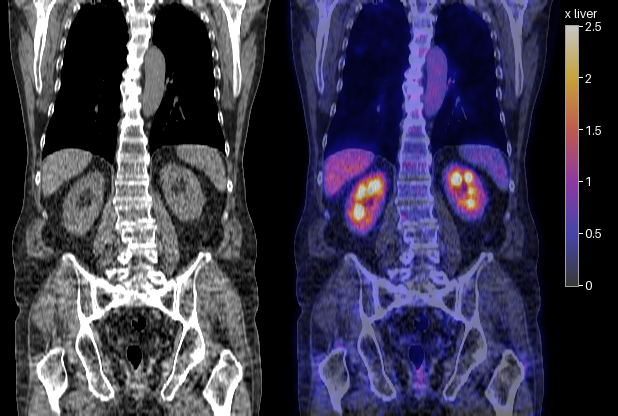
[18F]FDG PET/CT, coronal reformat; left: CT; right: fused PET/CT.
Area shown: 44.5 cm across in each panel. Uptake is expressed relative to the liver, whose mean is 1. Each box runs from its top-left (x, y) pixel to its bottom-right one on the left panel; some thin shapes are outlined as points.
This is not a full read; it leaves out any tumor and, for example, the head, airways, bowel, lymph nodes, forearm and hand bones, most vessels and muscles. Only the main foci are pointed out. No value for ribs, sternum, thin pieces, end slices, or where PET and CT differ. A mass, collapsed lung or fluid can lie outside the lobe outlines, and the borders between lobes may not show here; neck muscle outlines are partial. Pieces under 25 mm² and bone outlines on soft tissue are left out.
The plane lies in the back part of the trunk.
Left kidney (160, 163) to (205, 221): mean uptake 1.6 times the liver's. Right kidney, (63, 172) to (103, 237), mean uptake 1.8 times the liver's. Liver, (42, 150) to (91, 196), mean uptake on this slice 1.0 times the whole liver's mean. Left lower lobe (150, 63) to (224, 152): mean uptake 0.2 times the liver's. Right lower lobe, (42, 56) to (126, 162), mean uptake 0.2 times the liver's. Left upper lobe, (153, 3) to (211, 65), mean uptake 0.2 times the liver's. Right upper lobe, (62, 0) to (128, 71), mean uptake 0.2 times the liver's. Spleen (176, 144) to (226, 193): mean uptake 0.6 times the liver's. Aorta (143, 47) to (165, 118): mean uptake 0.7 times the liver's. Left gluteus medius (200, 266) to (242, 346): mean uptake 0.2 times the liver's. Right gluteus medius (32, 263) to (73, 356): mean uptake 0.2 times the liver's. Left gluteus minimus: (201, 316) to (216, 343). Left psoas (153, 194) to (178, 265): mean uptake 0.2 times the liver's. Right psoas (94, 197) to (114, 255): mean uptake 0.2 times the liver's. Left ilium, acetabulum and ischium, outline (199, 253) (210, 253) (210, 259) (199, 269) (195, 278) (195, 309) (197, 324) (205, 344) (204, 356) (194, 368) (188, 369) (182, 384) (179, 385) (172, 399) (162, 399) (161, 391) (173, 371) (176, 350) (184, 327) (179, 318) (173, 318) (176, 312) (177, 278) (192, 268) (198, 259), mean uptake 0.2 times the liver's. The right hip bone is at outline (64, 253) (71, 253) (75, 262) (89, 275) (93, 275) (94, 278) (92, 290) (98, 315) (96, 318) (90, 319) (88, 327) (98, 350) (102, 374) (107, 378) (108, 384) (112, 388) (112, 396) (109, 399) (99, 399) (98, 396) (92, 393) (86, 369) (75, 349) (75, 341) (80, 331) (78, 278) (75, 269) (68, 262) (63, 262) (62, 256), mean uptake 0.3 times the liver's. Sacrum (93, 278) to (177, 318): mean uptake 0.3 times the liver's. Left femur (203, 350) to (241, 415): mean uptake 0.1 times the liver's. Right femur, (37, 347) to (66, 415), mean uptake 0.2 times the liver's. Left humerus at (238, 0) to (247, 2). Left scapula outline (215, 0) (237, 0) (238, 3) (244, 3) (238, 28) (238, 62) (240, 69) (238, 93) (234, 93) (233, 47) (230, 40) (228, 19) (220, 3) (215, 2): mean uptake 0.3 times the liver's. The right scapula is at (34, 0) to (56, 90), mean uptake 0.5 times the liver's. Vertebrae (parts of 16 levels) (127, 0) to (153, 15) and (130, 16) to (150, 30) and (130, 31) to (149, 46) and (128, 47) to (146, 62) and (127, 59) to (140, 74) and (125, 75) to (139, 90) and (123, 88) to (139, 105) and (124, 106) to (141, 121) and (120, 122) to (145, 140) and (118, 141) to (148, 159) and (117, 160) to (148, 177) and (113, 181) to (150, 202) and (115, 203) to (153, 227) and (121, 225) to (156, 246) and (118, 250) to (131, 262) and (143, 250) to (156, 262) and (108, 269) to (128, 281) and (125, 272) to (164, 287): mean uptake 0.5 times the liver's. The right ribs are at (120, 0) to (123, 2) and (73, 6) to (79, 12) and (65, 19) to (69, 27) and (60, 41) to (65, 49) and (56, 59) to (62, 68) and (55, 81) to (59, 93) and (48, 103) to (52, 115) and (40, 134) to (44, 149) and (36, 172) to (39, 184) and (43, 210) to (46, 218). Left ribs: (180, 0) to (191, 5) and (201, 13) to (207, 21) and (151, 16) to (153, 21) and (209, 31) to (213, 40) and (212, 50) to (217, 58) and (214, 69) to (219, 77) and (214, 88) to (218, 99) and (218, 113) to (222, 124) and (225, 141) to (228, 155) and (228, 181) to (232, 190) and (225, 213) to (227, 218).
On PET there is increased uptake at (169, 172) to (179, 184), (182, 172) to (189, 184) and (184, 197) to (191, 209), in or next to the left kidney (highest among them: peak above 2.5 times the liver's mean, the top of the scale). On PET there is increased uptake at (72, 203) to (81, 218) and (74, 178) to (98, 199), in or next to the right kidney (highest among them: peak above 2.5 times the liver's mean, the top of the scale).